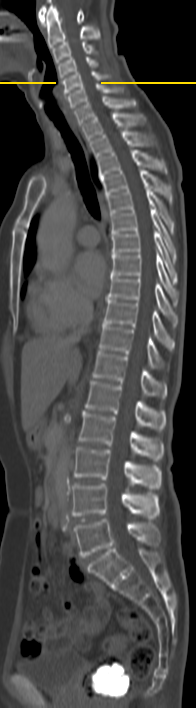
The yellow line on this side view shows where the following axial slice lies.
The slice is at C5.
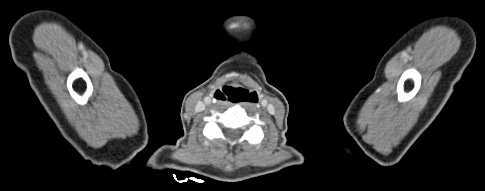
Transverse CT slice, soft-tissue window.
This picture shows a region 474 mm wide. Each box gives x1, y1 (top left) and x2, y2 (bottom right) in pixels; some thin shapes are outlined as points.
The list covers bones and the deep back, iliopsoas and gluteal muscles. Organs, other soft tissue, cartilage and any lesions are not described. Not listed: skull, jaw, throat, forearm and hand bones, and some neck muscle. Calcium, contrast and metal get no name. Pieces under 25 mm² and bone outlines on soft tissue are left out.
On this slice:
C5 vertebra: x1=205 y1=106 x2=262 y2=126 and x1=242 y1=134 x2=262 y2=140 and x1=205 y1=129 x2=221 y2=137
Part of C6: x1=243 y1=126 x2=261 y2=136 and x1=205 y1=123 x2=222 y2=136
Left humerus: x1=396 y1=68 x2=420 y2=102
Right humerus: x1=67 y1=68 x2=92 y2=105
Left deep back muscles (part): x1=238 y1=149 x2=253 y2=162
Right deep back muscles (part): x1=206 y1=149 x2=219 y2=159